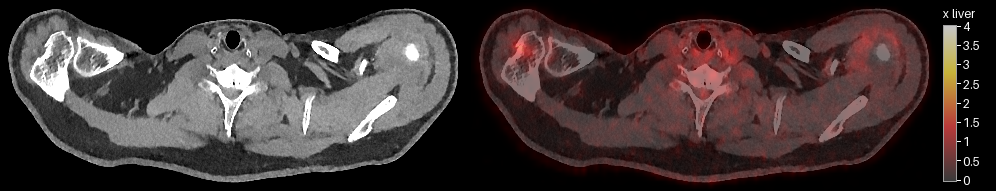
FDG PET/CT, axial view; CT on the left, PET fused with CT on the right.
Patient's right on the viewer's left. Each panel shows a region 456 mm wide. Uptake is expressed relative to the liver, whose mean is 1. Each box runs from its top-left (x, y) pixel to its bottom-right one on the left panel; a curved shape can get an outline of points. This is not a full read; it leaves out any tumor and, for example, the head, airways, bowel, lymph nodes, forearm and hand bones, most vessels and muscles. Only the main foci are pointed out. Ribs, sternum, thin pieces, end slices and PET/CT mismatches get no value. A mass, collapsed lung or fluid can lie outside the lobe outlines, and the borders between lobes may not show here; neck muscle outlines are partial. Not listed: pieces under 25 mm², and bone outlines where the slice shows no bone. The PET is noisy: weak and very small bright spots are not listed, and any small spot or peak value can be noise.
Level of the lower cervical spine.
| Structure | Location | Uptake |
|---|---|---|
| left deep back muscles (part) | (236, 104) to (269, 139) | mean uptake 0.3 times the liver's |
| right deep back muscles (part) | (191, 100) to (219, 132) | mean uptake 0.4 times the liver's |
| left clavicle | (307, 37) to (336, 58) | - |
| right clavicle | (74, 37) to (131, 73) | mean uptake 0.2 times the liver's |
| left humerus | (395, 36) to (426, 70) | mean uptake 0.2 times the liver's |
| left scapula | outline (386, 97) (394, 97) (394, 104) (372, 120) (368, 131) (359, 141) (346, 144) (350, 132) and (357, 42) to (382, 79) and (306, 103) to (314, 131) | mean uptake 0.4 times the liver's |
| right scapula | (32, 31) to (76, 107) | mean uptake 0.5 times the liver's |
| cervical vertebrae (parts of two levels) | (217, 65) to (250, 82) and outline (217, 74) (229, 83) (239, 83) (251, 77) (248, 85) (252, 88) (257, 85) (268, 88) (244, 101) (233, 121) (227, 124) (223, 105) (213, 94) (198, 87) (200, 82) (216, 83) | mean uptake 0.6 times the liver's |